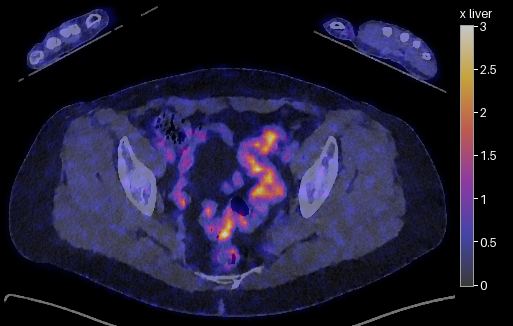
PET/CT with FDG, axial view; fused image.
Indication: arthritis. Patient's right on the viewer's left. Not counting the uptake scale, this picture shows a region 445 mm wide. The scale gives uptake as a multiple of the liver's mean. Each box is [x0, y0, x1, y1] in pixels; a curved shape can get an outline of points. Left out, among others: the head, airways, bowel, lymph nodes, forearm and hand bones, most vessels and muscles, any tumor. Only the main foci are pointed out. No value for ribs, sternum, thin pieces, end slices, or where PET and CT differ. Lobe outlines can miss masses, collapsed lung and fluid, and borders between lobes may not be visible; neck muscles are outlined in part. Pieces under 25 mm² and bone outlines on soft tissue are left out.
Pelvic level.
| Structure | Location | Uptake |
|---|---|---|
| right external iliac artery | [157, 141, 164, 149] | - |
| left external iliac vein | [280, 144, 290, 162] | - |
| right external iliac vein | [165, 149, 175, 163] | - |
| left gluteus maximus | outline 394,196 401,204 399,223 395,232 383,242 366,251 317,266 279,285 260,282 259,276 280,256 319,236 341,235 361,229 383,212 | mean uptake 0.2 times the liver's |
| right gluteus maximus | outline 60,196 65,196 85,218 132,233 161,247 180,266 195,275 199,285 196,288 173,285 113,255 66,239 56,222 | mean uptake 0.2 times the liver's |
| left gluteus medius | [320, 132, 395, 229] | mean uptake 0.3 times the liver's |
| right gluteus medius | [63, 135, 109, 218] | mean uptake 0.3 times the liver's |
| left gluteus minimus | [328, 133, 359, 205] | mean uptake 0.3 times the liver's |
| right gluteus minimus | [94, 133, 129, 203] | mean uptake 0.2 times the liver's |
| left iliopsoas | [287, 115, 340, 172] | mean uptake 0.4 times the liver's |
| right iliopsoas | outline 113,118 125,119 154,146 166,152 166,160 158,172 151,171 140,160 130,141 114,131 111,126 | mean uptake 0.3 times the liver's |
| left ilium | [299, 136, 338, 217] | mean uptake 0.5 times the liver's |
| right ilium | [117, 136, 156, 215] | mean uptake 0.5 times the liver's |
| sacrum | outline 254,267 261,267 261,271 253,271 245,275 235,288 231,288 232,283 214,282 196,272 208,276 241,275 | - |
There is increased uptake outside the named organs at [263, 132, 275, 152], [253, 185, 265, 195], [250, 160, 262, 171] and [265, 172, 271, 182] (brightest of these: peak above 3 times the liver's mean, the top of the scale).